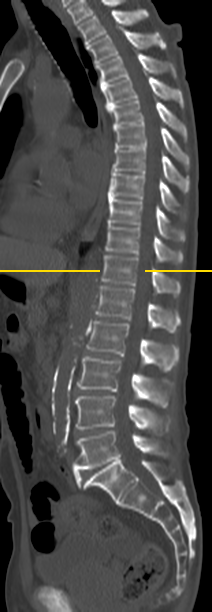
The yellow line on this side view shows where the following axial slice lies.
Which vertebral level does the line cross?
The line runs through the body of T12.
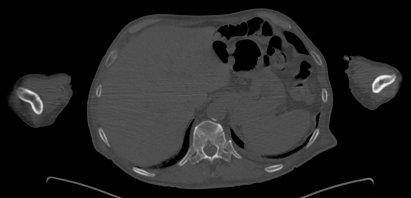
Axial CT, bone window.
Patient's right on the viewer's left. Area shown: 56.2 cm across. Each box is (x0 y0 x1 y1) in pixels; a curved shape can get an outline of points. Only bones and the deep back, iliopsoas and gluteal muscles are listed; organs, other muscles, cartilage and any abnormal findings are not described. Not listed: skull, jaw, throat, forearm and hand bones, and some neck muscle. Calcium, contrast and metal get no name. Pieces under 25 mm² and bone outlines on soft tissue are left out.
The T12 vertebra is at (190 121 230 164). Left rib 8 at (310 51 320 64). Left rib 9 at (322 88 327 101). Left rib 10: (307 128 318 146). Left rib 11: (265 164 282 171). The left rib 12 is at (226 140 241 158). Right rib 8: (106 52 115 65). Right rib 9: (96 84 101 96). Right rib 10 at (99 127 109 145). Right rib 11 at (133 167 154 176). The right rib 12 is at (179 147 194 165). Left humerus: (372 74 395 93). Right humerus: (17 87 43 114). Left paraspinal muscles at (215 160 258 178). The right paraspinal muscles are at (171 162 208 179).